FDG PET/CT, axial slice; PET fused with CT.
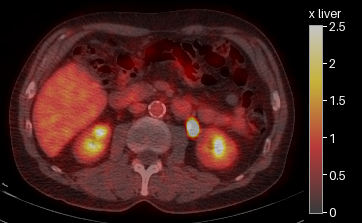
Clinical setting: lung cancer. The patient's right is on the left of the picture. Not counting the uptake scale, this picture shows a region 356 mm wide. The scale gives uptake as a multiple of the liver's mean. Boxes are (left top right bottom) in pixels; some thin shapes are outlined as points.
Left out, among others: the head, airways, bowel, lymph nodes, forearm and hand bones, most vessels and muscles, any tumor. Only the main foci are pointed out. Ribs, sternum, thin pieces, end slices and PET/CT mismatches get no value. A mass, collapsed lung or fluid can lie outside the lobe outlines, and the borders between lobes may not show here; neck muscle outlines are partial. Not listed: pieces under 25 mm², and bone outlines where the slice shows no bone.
Abdomen.
Gallbladder: (90 71 97 79). Left kidney (195 127 237 167): mean uptake 1.2 times the liver's. Right kidney (72 122 110 162): mean uptake 1.4 times the liver's. Liver, (33 63 106 156), mean uptake on this slice 1.0 times the whole liver's mean. The pancreas is at (129 83 155 98). The aorta is at (148 100 165 116), mean uptake 0.8 times the liver's. The inferior vena cava is at (129 103 144 112). The left deep back muscles are at (151 170 206 199), mean uptake 0.3 times the liver's. The right deep back muscles are at (80 168 139 198), mean uptake 0.3 times the liver's. Left psoas, (170 127 185 162), mean uptake 0.2 times the liver's. Right psoas (111 125 125 159): mean uptake 0.4 times the liver's. Vertebrae (parts of two levels): (137 117 166 130) and (134 164 157 194). The right ribs are at (26 82 33 97) and (26 121 30 133) and (52 166 60 171). Left ribs at (273 97 279 110) and (264 138 270 152).
Increased uptake in or close to the left kidney lies at (187 119 198 136) and (214 139 223 154); highest among them: peak above 2.5 times the liver's mean, the top of the scale. Increased uptake in or close to the right kidney lies at (88 142 96 148) and (96 129 104 136); brightest of these: peak above 2.5 times the liver's mean, the top of the scale.